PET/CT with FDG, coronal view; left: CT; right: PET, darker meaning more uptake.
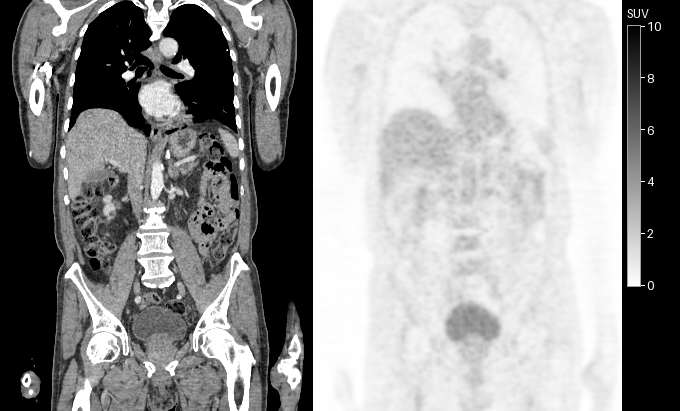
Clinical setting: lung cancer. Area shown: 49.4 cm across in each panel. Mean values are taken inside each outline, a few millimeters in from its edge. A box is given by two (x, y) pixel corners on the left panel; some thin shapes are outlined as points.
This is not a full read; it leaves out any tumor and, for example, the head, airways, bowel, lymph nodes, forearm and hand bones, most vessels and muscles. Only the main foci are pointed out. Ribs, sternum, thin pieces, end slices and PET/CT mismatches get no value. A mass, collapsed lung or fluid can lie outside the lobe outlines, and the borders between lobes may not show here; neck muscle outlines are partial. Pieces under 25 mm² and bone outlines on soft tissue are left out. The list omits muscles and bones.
The plane lies in the middle of the trunk.
[{"structure": "left adrenal gland", "location": "(168, 161)-(178, 177)"}, {"structure": "urinary bladder", "location": "(132, 309)-(185, 343)", "uptake": "peak SUV 4.8 in this picture"}, {"structure": "gallbladder", "location": "(87, 170)-(109, 181)"}, {"structure": "right kidney", "location": "(102, 194)-(114, 220)"}, {"structure": "liver", "location": "(66, 108)-(137, 198)", "uptake": "SUVmean 2.4"}, {"structure": "left lower lobe", "location": "(176, 58)-(236, 131) and (172, 59)-(179, 63) and (166, 129)-(174, 132)", "uptake": "SUVmean 0.5, well below the liver"}, {"structure": "right lower lobe", "location": "outline (89, 81) (92, 81) (87, 88) (95, 87) (117, 95) (125, 93) (130, 87) (137, 86) (139, 113) (143, 119) (142, 122) (150, 127) (148, 134) (145, 133) (143, 126) (140, 128) (139, 126) (128, 124) (120, 111) (99, 106) (79, 111) (72, 125) (68, 128) (74, 94) (79, 91) (81, 84) and (143, 59)-(153, 68)", "uptake": "SUVmean 0.5, well below the liver"}, {"structure": "right middle lobe", "location": "(87, 75)-(126, 94) and (74, 87)-(78, 93)"}, {"structure": "left upper lobe", "location": "(164, 4)-(231, 68) and (177, 80)-(193, 87)", "uptake": "SUVmean 0.5, well below the liver"}, {"structure": "right upper lobe", "location": "(74, 1)-(150, 86)", "uptake": "SUVmean 0.5, well below the liver"}, {"structure": "pancreas", "location": "(180, 161)-(198, 173)"}, {"structure": "spleen", "location": "(217, 127)-(237, 156)", "uptake": "SUVmean 1.5, below the liver"}, {"structure": "stomach", "location": "(168, 129)-(196, 156)", "uptake": "SUVmean 1.3, below the liver"}, {"structure": "myocardium", "location": "(178, 114)-(182, 118)"}, {"structure": "left atrium", "location": "(140, 82)-(177, 116)", "uptake": "SUVmean 2.4, similar to the liver"}, {"structure": "aorta", "location": "(150, 161)-(163, 198) and (159, 37)-(177, 56)", "uptake": "SUVmean 2.1, similar to the liver"}, {"structure": "left iliac vein", "location": "(178, 282)-(184, 293)"}, {"structure": "right iliac vein", "location": "(133, 281)-(139, 289)"}, {"structure": "inferior vena cava", "location": "(127, 133)-(145, 216)", "uptake": "SUVmean 2.0, below the liver"}, {"structure": "portal and splenic vein", "location": "(174, 155)-(196, 166) and (105, 157)-(120, 166)"}, {"structure": "pulmonary artery", "location": "(179, 64)-(193, 75) and (127, 74)-(132, 77)"}]